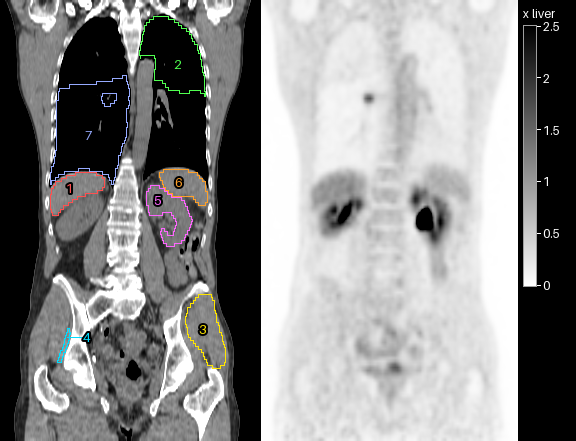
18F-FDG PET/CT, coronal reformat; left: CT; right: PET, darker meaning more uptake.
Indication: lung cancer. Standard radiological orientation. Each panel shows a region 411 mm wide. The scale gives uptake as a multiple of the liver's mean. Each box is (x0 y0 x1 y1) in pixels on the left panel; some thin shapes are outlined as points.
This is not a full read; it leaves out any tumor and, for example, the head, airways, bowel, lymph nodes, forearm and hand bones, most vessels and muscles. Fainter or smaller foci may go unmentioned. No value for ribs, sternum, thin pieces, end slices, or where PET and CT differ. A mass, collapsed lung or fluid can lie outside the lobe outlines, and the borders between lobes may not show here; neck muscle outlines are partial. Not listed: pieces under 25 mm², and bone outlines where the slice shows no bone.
The plane lies in the middle of the trunk.
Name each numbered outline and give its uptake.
1: liver, here 1.0 times the whole liver's mean
2: left upper lobe, mean uptake 0.2 times the liver's
3: left gluteus medius, mean uptake 0.3 times the liver's
4: right gluteus minimus
5: left kidney, mean uptake 1.4 times the liver's
6: spleen, mean uptake 0.7 times the liver's
7: right lower lobe, mean uptake 0.2 times the liver's
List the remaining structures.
Right adrenal gland: (105 185 107 190)
Right kidney: (56 194 102 240); mean uptake 1.8 times the liver's
Left lower lobe: (144 81 207 184) and (157 100 160 102); mean uptake 0.2 times the liver's
Right upper lobe: (59 19 126 87); mean uptake 0.2 times the liver's
Aorta: (133 59 153 168); mean uptake 0.7 times the liver's
Pulmonary artery: (159 91 167 105)
Right gluteus maximus: (31 344 33 349)
Right gluteus medius: (32 285 66 365); mean uptake 0.4 times the liver's
Left gluteus minimus: outline 183,335 187,335 189,340 192,341 195,349 199,353 200,359 203,360 203,365 198,365 198,363 195,362
Left iliopsoas: outline 143,213 145,213 151,237 162,266 163,296 169,297 170,294 180,294 181,291 185,291 184,296 170,315 165,315 162,309 162,300 156,299 148,287 141,243 144,227 141,221; mean uptake 0.3 times the liver's
Right psoas: (84 210 106 277); mean uptake 0.4 times the liver's
Right iliacus: (70 281 82 296)
Left ilium, acetabulum and ischium: outline 198,281 201,281 202,285 206,285 208,290 204,290 203,293 197,293 196,296 190,296 189,299 185,300 181,307 179,322 181,337 188,350 192,368 186,372 184,381 175,390 169,390 164,396 160,396 168,352 164,325 168,319 173,319 176,313 179,312 182,300 193,290; mean uptake 0.4 times the liver's
Left inferior pubic (ischiopubic) ramus and ischium: (149 400 159 415)
Right ilium and acetabulum: outline 56,275 62,275 65,278 77,302 82,303 82,306 85,307 85,315 90,325 85,338 85,349 91,363 94,382 93,390 91,387 82,387 81,384 76,384 72,372 69,368 65,368 64,365 65,353 71,340 73,316 66,294 58,284 53,284 53,278; mean uptake 0.5 times the liver's
Right inferior pubic (ischiopubic) ramus and ischium: (101 397 108 412)
Sacrum: (86 291 144 324); mean uptake 0.6 times the liver's
Left clavicle: (168 0 178 8)
Right clavicle: (79 0 91 8)
Left femur: (184 369 223 440) and (186 372 189 377); mean uptake 0.2 times the liver's
Right femur: (34 366 68 412); mean uptake 0.3 times the liver's
Left humerus: (203 0 232 18); mean uptake 0.1 times the liver's
Right humerus: (29 0 58 21); mean uptake 0.1 times the liver's
Left scapula: (207 13 219 24) and (189 0 195 8)
Right scapula: (42 19 55 30) and (66 3 74 15)
Vertebrae (parts of 12 levels): (108 0 126 12) and (132 0 149 12) and (120 13 140 27) and (122 28 140 43) and (125 41 139 55) and (129 56 136 65) and (122 160 130 162) and (116 166 135 184) and (111 185 138 202) and (107 206 140 227) and (108 228 139 249) and (107 250 138 271) and (92 275 141 293); mean uptake 0.6 times the liver's
Right ribs: (85 0 107 21) and (111 13 118 18) and (64 38 71 46) and (58 56 62 65) and (53 75 58 87) and (51 94 55 102) and (51 109 55 121) and (51 128 55 140) and (51 147 53 162) and (45 172 48 184) and (45 197 48 209) and (48 225 52 237)
Left ribs: (152 0 174 18) and (143 9 148 18) and (190 28 197 37) and (199 47 205 58) and (204 66 208 77) and (206 88 210 99) and (205 106 209 118) and (206 128 208 140) and (206 150 209 165) and (209 178 211 190) and (209 203 211 215) and (202 235 205 240)
On PET there is increased uptake at (153 197 156 202), (155 206 173 237) and (177 216 181 227), in or next to the left kidney (highest among them: peak over 2.5 x liver, where the scale ends). Increased uptake in or close to the right kidney lies at (70 206 74 212) and (71 200 91 224); brightest of these: peak over 2.5 x liver, where the scale ends.
There is a focus of increased uptake in the right lung field, in or next to the right lower lobe (peak uptake 1.7 times the liver's mean), at (105 97 110 99).